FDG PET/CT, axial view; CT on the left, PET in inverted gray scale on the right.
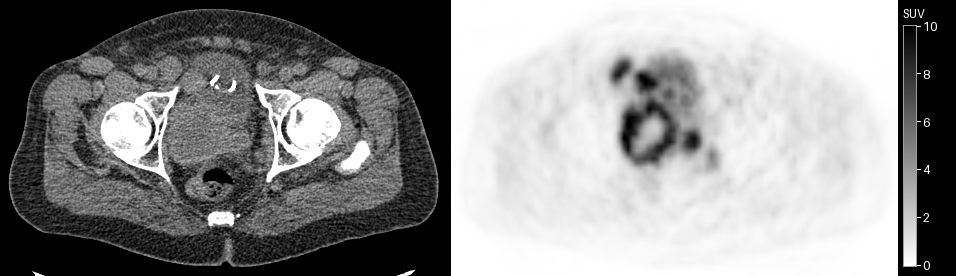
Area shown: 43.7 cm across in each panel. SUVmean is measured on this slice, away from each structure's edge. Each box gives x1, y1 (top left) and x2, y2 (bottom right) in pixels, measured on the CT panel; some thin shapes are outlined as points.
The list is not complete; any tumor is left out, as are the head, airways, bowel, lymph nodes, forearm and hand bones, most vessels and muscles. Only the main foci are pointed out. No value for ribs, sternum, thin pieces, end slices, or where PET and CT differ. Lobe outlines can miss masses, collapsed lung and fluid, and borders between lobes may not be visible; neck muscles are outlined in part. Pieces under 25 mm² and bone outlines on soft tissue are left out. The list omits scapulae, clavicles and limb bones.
The slice passes through the pelvis.
On this slice:
Left iliac or femoral artery: x1=293 y1=63 x2=307 y2=74
Right iliac or femoral artery: x1=133 y1=64 x2=144 y2=74
Left iliac or femoral vein: x1=279 y1=66 x2=294 y2=80
Right iliac or femoral vein: x1=145 y1=66 x2=157 y2=80
Left gluteus maximus: x1=244 y1=163 x2=397 y2=234; SUVmean 0.8
Right gluteus maximus: x1=47 y1=164 x2=197 y2=236; SUVmean 0.8
Right gluteus medius: x1=50 y1=118 x2=92 y2=169; SUVmean 1.0
Right gluteus minimus: outline 84,126 89,129 95,145 109,155 112,162 104,162 88,153 82,137
Left iliopsoas: x1=296 y1=70 x2=340 y2=94; SUVmean 0.9
Right iliopsoas: x1=104 y1=70 x2=137 y2=94; SUVmean 0.9
Left hip bone: outline 255,85 290,89 298,94 299,101 282,119 282,131 288,132 302,145 321,151 311,161 280,171 268,182 266,177 275,156 274,131 269,111 260,101; SUVmean 0.9
Right hip bone: x1=116 y1=86 x2=176 y2=179; SUVmean 0.7
Sacrum: x1=208 y1=212 x2=233 y2=225; SUVmean 0.8
There is increased uptake at x1=159 y1=58 x2=250 y2=166 and x1=258 y1=151 x2=263 y2=163 (brightest of these: peak above SUV 10, the top of the scale).